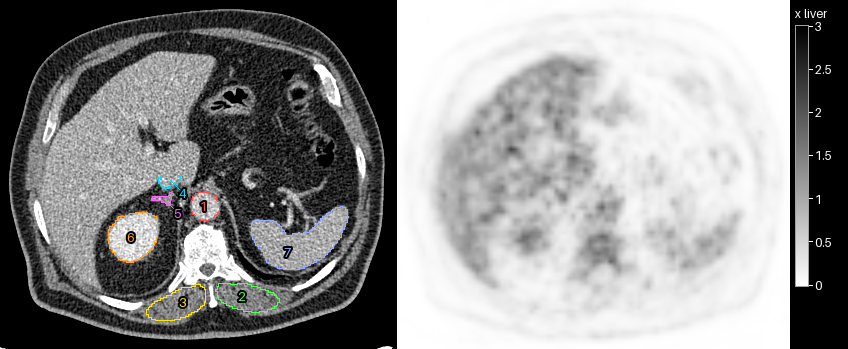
PET/CT with FDG, axial slice; CT on the left, PET in inverted gray scale on the right.
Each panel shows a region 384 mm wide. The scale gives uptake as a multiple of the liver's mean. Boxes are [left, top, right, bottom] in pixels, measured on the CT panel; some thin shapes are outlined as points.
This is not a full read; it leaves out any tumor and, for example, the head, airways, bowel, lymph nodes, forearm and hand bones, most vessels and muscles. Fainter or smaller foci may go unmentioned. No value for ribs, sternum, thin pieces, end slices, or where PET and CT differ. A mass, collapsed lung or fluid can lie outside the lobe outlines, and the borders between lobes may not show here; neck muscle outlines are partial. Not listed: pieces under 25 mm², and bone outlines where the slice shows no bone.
Abdominal level.
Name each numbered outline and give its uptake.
1: aorta, mean uptake 1.0 times the liver's
2: left deep back muscles, mean uptake 0.2 times the liver's
3: right deep back muscles, mean uptake 0.3 times the liver's
4: inferior vena cava, mean uptake 0.9 times the liver's
5: right adrenal gland
6: right kidney, mean uptake 1.0 times the liver's
7: spleen, mean uptake 0.8 times the liver's
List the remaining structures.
Liver: [40, 52, 214, 285]; mean uptake on this slice 1.0 times the whole liver's mean
Left lower lobe: [240, 255, 267, 277]
Stomach: [201, 86, 254, 115]; mean uptake 0.4 times the liver's
Portal and splenic vein: [286, 190, 308, 217] and [135, 112, 148, 128] and [143, 143, 154, 157] and [286, 215, 291, 225]
Vertebrae (parts of two levels): [185, 226, 239, 283] and [210, 292, 216, 306]; mean uptake 1.2 times the liver's
Right ribs: [43, 125, 54, 142] and [34, 200, 47, 240] and [169, 263, 187, 291] and [100, 295, 140, 308]
Left ribs: [331, 93, 339, 103] and [355, 146, 364, 174] and [228, 257, 253, 282] and [294, 260, 336, 289]